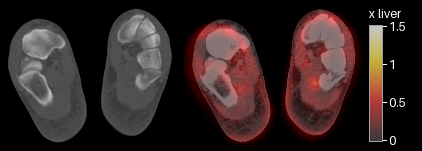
18F-FDG PET/CT, axial slice (bone window); left: CT; right: fused PET/CT.
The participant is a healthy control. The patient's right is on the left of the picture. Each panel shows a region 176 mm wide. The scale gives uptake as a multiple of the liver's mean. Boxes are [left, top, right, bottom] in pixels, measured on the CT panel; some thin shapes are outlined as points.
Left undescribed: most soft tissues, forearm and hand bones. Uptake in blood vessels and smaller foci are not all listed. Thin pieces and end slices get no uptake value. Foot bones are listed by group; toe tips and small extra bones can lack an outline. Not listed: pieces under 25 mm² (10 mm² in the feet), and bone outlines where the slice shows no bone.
Ankle or foot level.
| Structure | Location | Uptake |
|---|---|---|
| left tarsal bones | [117, 13, 161, 91] | mean uptake 0.1 times the liver's |
| right tarsal bones | [18, 26, 64, 108] | mean uptake 0.2 times the liver's |